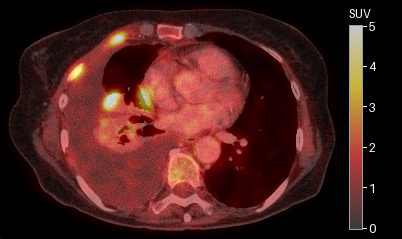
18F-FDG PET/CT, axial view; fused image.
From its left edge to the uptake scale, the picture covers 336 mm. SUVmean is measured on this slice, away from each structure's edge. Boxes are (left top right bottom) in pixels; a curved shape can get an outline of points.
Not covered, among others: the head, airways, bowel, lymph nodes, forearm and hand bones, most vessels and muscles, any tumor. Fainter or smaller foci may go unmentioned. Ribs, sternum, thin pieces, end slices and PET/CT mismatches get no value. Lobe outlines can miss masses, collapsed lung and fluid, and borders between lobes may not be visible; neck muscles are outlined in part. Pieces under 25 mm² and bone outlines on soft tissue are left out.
Thoracic level.
Left lower lobe (205 116 295 206): SUVmean 0.6. Left upper lobe, outline 212,33 237,36 268,53 280,64 294,96 295,118 264,115 249,123 235,124 247,108 252,79 245,65 229,49 217,41 201,38, SUVmean 0.4. The right upper lobe is at (104 44 160 80). Myocardium (208 72 249 115): SUVmean 1.2. Left atrium (161 99 224 134): SUVmean 1.9. Right atrium, (141 59 172 104), SUVmean 1.7. Left ventricle at (204 82 226 106). Right ventricle, (179 47 235 75), SUVmean 1.5. Aorta (175 70 201 100) and (195 136 220 163): SUVmean 1.9. Left deep back muscles: (192 207 223 221). Right deep back muscles: (147 206 180 220). Sternum: (157 25 184 38). Vertebrae (parts of two levels), (168 150 198 188) and (152 193 212 214) and (184 213 189 220), SUVmean 2.4. Right ribs at (67 64 81 80) and (59 95 66 108) and (61 130 67 152) and (78 176 115 211). Left ribs: (264 49 281 61) and (292 82 298 100) and (296 130 301 151) and (256 181 286 211).
Focal uptake in the chest, right of the midline, at (103 92 118 109): peak above SUV 5, the top of the scale. Focal uptake in the chest, right of the midline, at (111 33 124 43): peak above SUV 5, the top of the scale. Focal uptake in the chest, right of the midline, next to the right atrium, at (138 90 149 107): peak above SUV 5, the top of the scale.